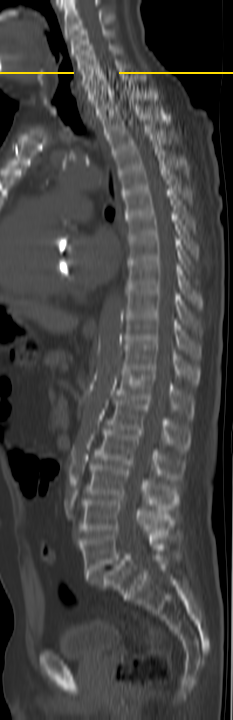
Sagittal CT along the spine; the yellow line, broken over the vertebra, marks the level of the next picture.
The slice is at C5.
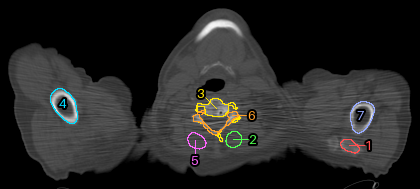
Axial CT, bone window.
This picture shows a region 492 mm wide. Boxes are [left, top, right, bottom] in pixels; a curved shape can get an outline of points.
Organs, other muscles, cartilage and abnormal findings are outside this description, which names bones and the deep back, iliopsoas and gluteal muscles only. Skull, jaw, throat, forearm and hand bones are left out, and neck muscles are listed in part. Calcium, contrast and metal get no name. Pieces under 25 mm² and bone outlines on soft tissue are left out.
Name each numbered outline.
1: left scapula
2: left deep back muscles (part)
3: C5 vertebra
4: right humerus
5: right deep back muscles (part)
6: C6 vertebra
7: left humerus
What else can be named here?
Left clavicle: [329, 139, 337, 147]